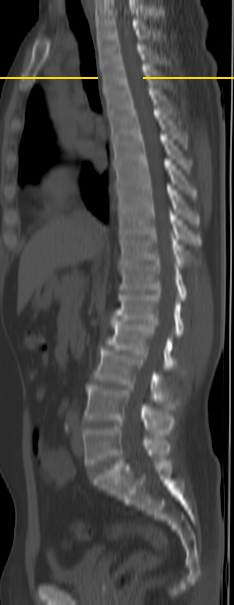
Sagittal CT along the spine; the yellow line, broken over the vertebra, marks the level of the next picture.
The line crosses the T4 vertebral body.
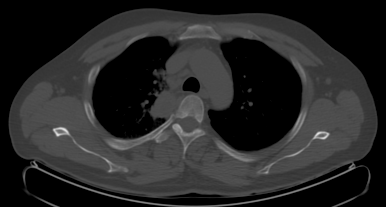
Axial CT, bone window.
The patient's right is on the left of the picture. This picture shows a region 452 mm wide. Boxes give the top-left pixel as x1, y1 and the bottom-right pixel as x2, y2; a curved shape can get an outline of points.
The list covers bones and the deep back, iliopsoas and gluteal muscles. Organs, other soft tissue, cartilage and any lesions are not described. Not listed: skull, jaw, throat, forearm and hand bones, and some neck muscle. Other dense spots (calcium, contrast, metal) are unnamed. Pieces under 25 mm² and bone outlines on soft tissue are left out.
The T4 vertebra is at x1=176 y1=95 x2=203 y2=122 and outline 172,127 181,129 186,133 196,129 202,130 204,133 193,139 184,152 183,143. Part of T5: x1=155 y1=132 x2=168 y2=142 and x1=172 y1=124 x2=180 y2=128. Left 3rd rib at x1=292 y1=58 x2=305 y2=82. The left 4th rib is at x1=287 y1=109 x2=305 y2=142. The left 5th rib is at outline 216,141 240,154 249,156 254,160 246,161 235,158 223,150. The right 2nd rib is at x1=127 y1=35 x2=144 y2=45. The right 3rd rib is at x1=88 y1=66 x2=98 y2=83. The right 4th rib is at x1=85 y1=103 x2=94 y2=124. Right 5th rib: outline 173,115 171,123 154,138 126,149 118,149 108,143 109,139 128,141 143,137. Sternum at x1=180 y1=24 x2=219 y2=38. Left scapula: outline 318,131 325,131 328,136 325,139 316,138 312,140 297,154 276,162 268,172 258,172 275,159 290,155 303,148. Right scapula at outline 60,126 66,128 82,147 125,167 126,170 109,171 108,164 103,158 85,151 68,135 57,136 53,129. The left deep back muscles are at x1=190 y1=138 x2=217 y2=163. Right deep back muscles at x1=152 y1=136 x2=180 y2=165.